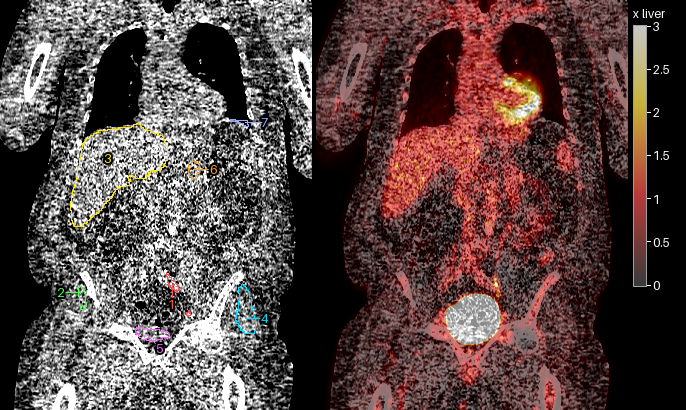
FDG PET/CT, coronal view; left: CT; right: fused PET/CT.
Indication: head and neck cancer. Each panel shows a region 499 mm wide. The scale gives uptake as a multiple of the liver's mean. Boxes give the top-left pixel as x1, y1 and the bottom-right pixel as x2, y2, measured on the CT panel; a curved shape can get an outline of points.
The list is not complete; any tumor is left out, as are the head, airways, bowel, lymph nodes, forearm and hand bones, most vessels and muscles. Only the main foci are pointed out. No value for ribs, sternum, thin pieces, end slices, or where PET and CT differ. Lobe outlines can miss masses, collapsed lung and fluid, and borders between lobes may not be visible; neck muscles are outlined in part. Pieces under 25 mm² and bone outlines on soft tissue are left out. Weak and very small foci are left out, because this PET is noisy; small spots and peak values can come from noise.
The plane lies in the middle of the trunk.
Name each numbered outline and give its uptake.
1: left iliac or femoral artery
2: right gluteus minimus
3: liver, mean uptake on this slice 1.0 times the whole liver's mean
4: left gluteus medius, mean uptake 0.3 times the liver's
5: urinary bladder, peak over 3 x liver, where the scale ends
6: pancreas, mean uptake 0.8 times the liver's
7: left lower lobe
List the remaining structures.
Left kidney: x1=208 y1=209 x2=220 y2=223
Right lower lobe: x1=112 y1=122 x2=132 y2=126
Right middle lobe: x1=84 y1=86 x2=139 y2=135; mean uptake 0.3 times the liver's
Left upper lobe: x1=182 y1=25 x2=246 y2=119; mean uptake 0.3 times the liver's
Right upper lobe: x1=93 y1=31 x2=145 y2=96; mean uptake 0.2 times the liver's
Spleen: x1=240 y1=143 x2=254 y2=173; mean uptake 0.9 times the liver's
Stomach: x1=178 y1=129 x2=212 y2=153; mean uptake 0.9 times the liver's
Left thyroid lobe: x1=169 y1=4 x2=182 y2=18
Right thyroid lobe: x1=154 y1=6 x2=168 y2=18
Myocardium: outline 197,85 206,85 215,89 224,98 225,107 221,115 216,119 199,125 186,125 178,121 174,110 186,119 198,120 211,116 219,107 217,98 207,91 188,93 188,89; mean uptake 1.9 times the liver's
Left atrium: x1=180 y1=94 x2=185 y2=96
Right atrium: x1=140 y1=91 x2=171 y2=122; mean uptake 0.9 times the liver's
Left ventricle: x1=174 y1=92 x2=218 y2=119; mean uptake 1.9 times the liver's
Aorta: x1=166 y1=182 x2=181 y2=238 and x1=146 y1=40 x2=179 y2=69; mean uptake 1.0 times the liver's
Right iliac artery: x1=135 y1=269 x2=145 y2=282
Right external iliac artery: x1=123 y1=309 x2=128 y2=314
Left iliac vein: x1=151 y1=261 x2=167 y2=286
Left external iliac or femoral vein: x1=181 y1=315 x2=189 y2=324
Right common iliac vein: x1=143 y1=256 x2=152 y2=270
Right external iliac or femoral vein: x1=124 y1=313 x2=130 y2=323
Inferior vena cava: x1=147 y1=171 x2=157 y2=251 and x1=140 y1=119 x2=159 y2=132; mean uptake 1.0 times the liver's
Portal and splenic vein: x1=184 y1=167 x2=187 y2=169
Pulmonary artery: x1=163 y1=61 x2=185 y2=80; mean uptake 0.9 times the liver's
Right gluteus medius: x1=58 y1=305 x2=65 y2=315
Left gluteus minimus: x1=224 y1=290 x2=237 y2=337; mean uptake 0.2 times the liver's
Left iliopsoas: x1=180 y1=245 x2=230 y2=318; mean uptake 0.2 times the liver's
Right iliopsoas: x1=94 y1=280 x2=118 y2=323 and x1=80 y1=337 x2=96 y2=361; mean uptake 0.2 times the liver's
Right psoas: x1=125 y1=261 x2=130 y2=273
Left ilium, acetabulum and pubic bone: outline 236,271 241,272 242,279 229,290 225,297 220,313 220,324 217,327 207,327 198,342 193,345 187,345 182,340 177,340 171,347 164,363 167,372 163,372 155,364 154,356 171,344 179,332 188,324 192,324 195,321 203,321 210,315 216,300 225,289 232,274; mean uptake 0.8 times the liver's
Right acetabulum and pubic bone: outline 114,322 122,327 131,328 137,339 150,354 148,364 143,365 141,357 130,340 119,339 110,333 110,325; mean uptake 0.8 times the liver's
Right ilium: outline 81,271 87,271 92,280 95,298 99,306 98,312 96,312 94,300 87,293 87,287 80,276; mean uptake 0.7 times the liver's
Left femur: x1=222 y1=366 x2=244 y2=409 and x1=199 y1=329 x2=221 y2=352; mean uptake 0.5 times the liver's
Right femur: x1=52 y1=382 x2=75 y2=409; mean uptake 0.4 times the liver's
Left humerus: x1=292 y1=48 x2=311 y2=113; mean uptake 0.2 times the liver's
Right humerus: x1=23 y1=42 x2=49 y2=101; mean uptake 0.2 times the liver's
Left scapula: x1=251 y1=0 x2=261 y2=5
Right ribs: x1=129 y1=22 x2=140 y2=28 and x1=114 y1=31 x2=118 y2=34 and x1=101 y1=44 x2=106 y2=49 and x1=93 y1=59 x2=98 y2=63 and x1=90 y1=76 x2=93 y2=82 and x1=87 y1=94 x2=91 y2=101 and x1=83 y1=113 x2=88 y2=122 and x1=77 y1=139 x2=80 y2=145 and x1=74 y1=158 x2=77 y2=164
Left ribs: x1=200 y1=16 x2=209 y2=21 and x1=222 y1=23 x2=228 y2=28 and x1=235 y1=38 x2=240 y2=41 and x1=239 y1=53 x2=244 y2=58 and x1=241 y1=69 x2=246 y2=75 and x1=246 y1=88 x2=249 y2=96 and x1=247 y1=108 x2=252 y2=118 and x1=254 y1=135 x2=258 y2=142 and x1=258 y1=158 x2=262 y2=164 and x1=262 y1=183 x2=265 y2=188
On PET there is increased uptake at x1=129 y1=294 x2=184 y2=343, in or next to the urinary bladder (peak over 3 x liver, where the scale ends). The bladder's area of uptake on PET is larger than its outline on the CT.